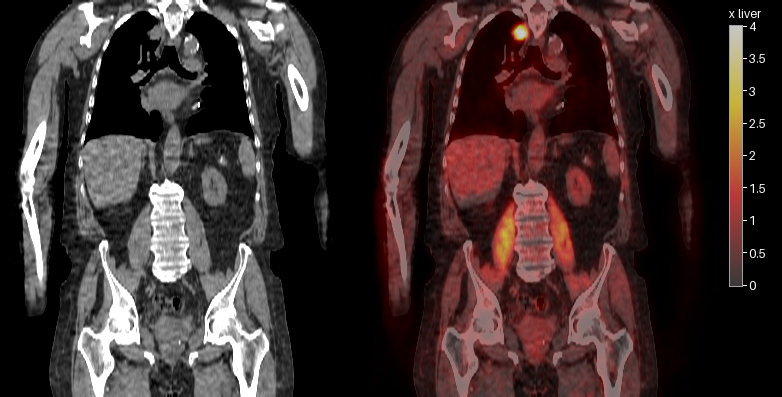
18F-FDG PET/CT, coronal view; CT on the left, PET fused with CT on the right.
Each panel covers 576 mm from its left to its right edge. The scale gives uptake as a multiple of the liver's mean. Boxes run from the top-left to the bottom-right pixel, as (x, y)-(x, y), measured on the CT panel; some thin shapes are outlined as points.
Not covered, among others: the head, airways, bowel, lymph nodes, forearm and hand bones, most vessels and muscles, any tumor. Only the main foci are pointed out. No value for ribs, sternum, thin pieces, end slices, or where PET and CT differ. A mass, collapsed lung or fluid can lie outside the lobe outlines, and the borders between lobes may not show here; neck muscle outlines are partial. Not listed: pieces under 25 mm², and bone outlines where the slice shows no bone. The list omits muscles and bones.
The plane lies in the middle of the trunk.
| Structure | Location | Uptake |
|---|---|---|
| left adrenal gland | (189, 144)-(194, 155) | - |
| right adrenal gland | (142, 150)-(145, 168) | - |
| urinary bladder | (176, 322)-(179, 324) | - |
| left kidney | (202, 166)-(226, 205) | mean uptake 0.9 times the liver's |
| liver | (83, 134)-(144, 208) | mean uptake on this slice 1.0 times the whole liver's mean |
| left lower lobe | (186, 91)-(252, 137) | mean uptake 0.3 times the liver's |
| right lower lobe | (86, 84)-(161, 140) | mean uptake 0.4 times the liver's |
| right middle lobe | (98, 75)-(135, 96) | mean uptake 0.3 times the liver's |
| left upper lobe | (186, 13)-(246, 112) | mean uptake 0.3 times the liver's |
| right upper lobe | (101, 13)-(158, 77) | mean uptake 0.3 times the liver's |
| pancreas | (220, 159)-(227, 165) | - |
| spleen | (239, 138)-(254, 177) | mean uptake 0.8 times the liver's |
| stomach | (195, 138)-(207, 143) | - |
| left atrium | (150, 81)-(180, 108) | mean uptake 0.9 times the liver's |
| aorta | (163, 125)-(180, 171) and (184, 38)-(197, 55) | mean uptake 0.8 times the liver's |
| portal and splenic vein | (220, 153)-(224, 162) | - |
| pulmonary artery | (186, 59)-(199, 71) and (138, 75)-(142, 77) | mean uptake 0.7 times the liver's |
There is a focus of increased uptake in the chest, right of the midline, next to the right upper lobe (peak over 4 x liver, where the scale ends), at (148, 22)-(164, 40). Increased uptake in the right psoas covers (133, 219)-(149, 265) (peak uptake 2.7 times the liver's mean). Focal uptake in the left psoas, at (194, 222)-(201, 240): peak uptake 2.4 times the liver's mean.